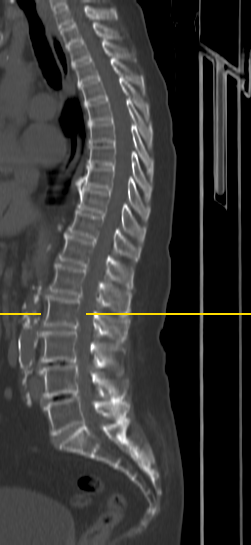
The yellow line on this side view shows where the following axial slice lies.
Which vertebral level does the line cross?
The line crosses the L2 vertebral body.
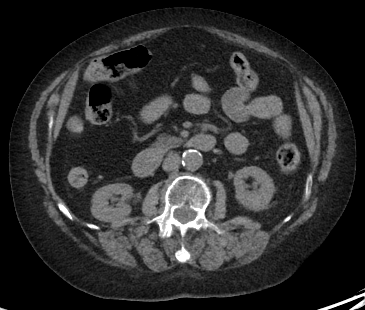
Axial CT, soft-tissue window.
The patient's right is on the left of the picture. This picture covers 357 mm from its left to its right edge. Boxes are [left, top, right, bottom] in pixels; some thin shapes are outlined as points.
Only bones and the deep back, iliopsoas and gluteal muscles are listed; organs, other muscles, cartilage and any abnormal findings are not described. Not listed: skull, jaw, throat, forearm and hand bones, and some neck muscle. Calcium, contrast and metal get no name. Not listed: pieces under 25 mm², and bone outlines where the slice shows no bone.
The part of L1 is at [176, 247, 188, 261] and [167, 227, 171, 235]. L2 vertebra at [153, 176, 220, 236]. Left 11th rib: [306, 177, 311, 195]. The right 11th rib is at [59, 204, 70, 218]. The left deep back muscles are at [190, 230, 262, 268]. The right deep back muscles are at [103, 230, 175, 269]. The left psoas is at [213, 185, 224, 218]. The right psoas is at [142, 186, 157, 214].